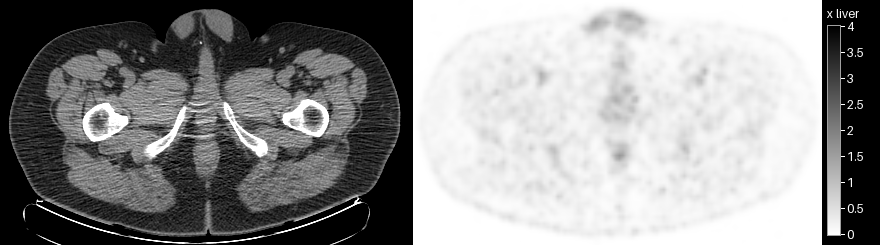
PET/CT with FDG, axial view; CT on the left, PET in inverted gray scale on the right.
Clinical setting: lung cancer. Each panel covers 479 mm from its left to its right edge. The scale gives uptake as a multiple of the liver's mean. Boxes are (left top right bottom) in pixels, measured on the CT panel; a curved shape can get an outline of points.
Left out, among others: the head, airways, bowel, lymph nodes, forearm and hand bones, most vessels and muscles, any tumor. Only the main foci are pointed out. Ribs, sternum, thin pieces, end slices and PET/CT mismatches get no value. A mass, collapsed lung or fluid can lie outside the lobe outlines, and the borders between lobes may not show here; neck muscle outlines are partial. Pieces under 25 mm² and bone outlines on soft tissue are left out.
The slice passes through the pelvis.
On this slice:
Left gluteus maximus: (241 148 343 208); mean uptake 0.3 times the liver's
Right gluteus maximus: (66 150 172 210); mean uptake 0.3 times the liver's
Left inferior pubic (ischiopubic) ramus and ischium: outline 223,103 229,106 234,119 245,131 264,141 267,148 265,154 259,156 243,143 226,117; mean uptake 0.2 times the liver's
Right inferior pubic (ischiopubic) ramus and ischium: outline 183,107 186,109 184,118 172,140 157,154 148,156 146,148 170,132
Left femur: (283 99 328 136); mean uptake 0.3 times the liver's
Right femur: (82 103 126 141); mean uptake 0.3 times the liver's